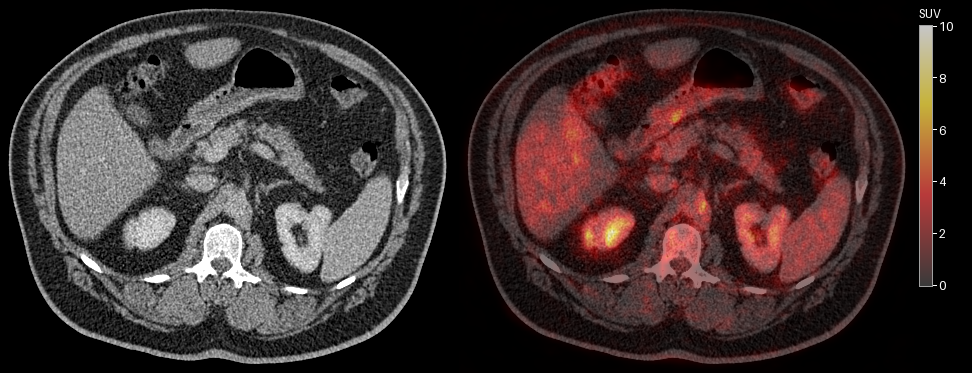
PET/CT with FDG, axial slice; left: CT; right: fused PET/CT.
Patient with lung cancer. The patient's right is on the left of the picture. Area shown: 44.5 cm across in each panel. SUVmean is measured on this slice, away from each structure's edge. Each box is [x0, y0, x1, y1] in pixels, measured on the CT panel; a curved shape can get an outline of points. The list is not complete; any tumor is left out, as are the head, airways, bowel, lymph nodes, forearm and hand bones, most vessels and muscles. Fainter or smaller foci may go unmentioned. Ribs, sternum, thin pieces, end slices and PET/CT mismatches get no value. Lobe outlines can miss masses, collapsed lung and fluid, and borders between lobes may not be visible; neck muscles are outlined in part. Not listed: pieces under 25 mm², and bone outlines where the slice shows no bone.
The slice passes through the abdomen.
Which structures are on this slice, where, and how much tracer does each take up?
The left adrenal gland is at [260, 179, 290, 193]. Gallbladder: [123, 105, 148, 125]. Left kidney, [276, 203, 330, 271], SUVmean about 3.2. Right kidney [123, 206, 175, 250]: SUVmean about 4.6. Liver, [56, 86, 158, 238] and [185, 37, 239, 67], SUVmean about 2.1 outside the foci. The pancreas is at outline 236,120 256,126 262,123 273,128 281,126 304,154 302,158 315,169 324,190 313,190 304,182 297,181 280,164 280,151 252,131 242,135 241,141 235,145 228,147 219,141 209,145 204,155 196,155 197,142 207,139 219,126 227,126, SUVmean about 1.9. Spleen, [320, 177, 392, 282], SUVmean about 2.2. The stomach is at [188, 46, 302, 128], SUVmean about 1.4; within 1 cm of its outline or inside it: peak SUV 6.5 in this picture. Aorta at [223, 194, 248, 216]. The inferior vena cava is at [186, 174, 216, 191], SUVmean about 2.2. The portal and splenic vein is at [203, 142, 228, 162] and [251, 142, 273, 159], SUVmean about 1.9. The left deep back muscles are at [225, 283, 308, 332], SUVmean about 0.7. Right deep back muscles [128, 277, 213, 322]: SUVmean about 0.8. The left psoas is at [246, 236, 259, 259]. Right psoas: [183, 231, 196, 258]. Vertebra outline 223,223 239,232 239,265 258,281 243,279 237,287 235,279 222,276 234,265 227,256 214,256 208,264 216,275 208,273 201,281 195,271 185,270 202,261 206,232: SUVmean about 2.8. Right ribs: [80, 254, 99, 270] and [143, 276, 167, 281]. Left ribs: [397, 180, 407, 199] and [337, 276, 355, 287] and [288, 288, 307, 293].
Increased uptake in or close to the left kidney lies at [282, 230, 297, 242], [284, 214, 292, 221] and [310, 225, 320, 246]; brightest of these: peak SUV 4.8 in this picture. On PET there is increased uptake at [125, 228, 136, 246] and [143, 217, 171, 247], in or next to the right kidney (highest among them: peak SUV 9.1 in this picture).
There is a focus of increased uptake in the aorta (peak SUV 5.7 in this picture), at [240, 200, 247, 211]. Focal uptake in the liver, at [114, 152, 120, 164]: peak SUV 4.9 in this picture. There is a focus of increased uptake in the liver (peak SUV 4.5 in this picture), at [107, 129, 118, 138].